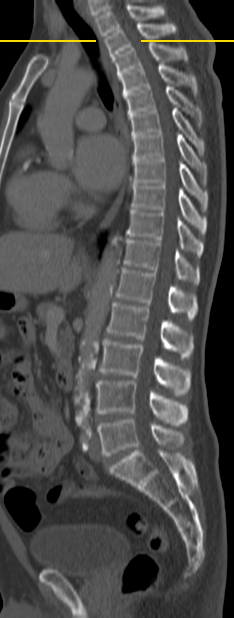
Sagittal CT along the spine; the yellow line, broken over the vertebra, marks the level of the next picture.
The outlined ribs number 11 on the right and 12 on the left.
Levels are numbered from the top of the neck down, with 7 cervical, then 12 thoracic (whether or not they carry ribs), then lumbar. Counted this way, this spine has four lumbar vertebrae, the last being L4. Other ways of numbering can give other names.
The line runs through the body of T2.
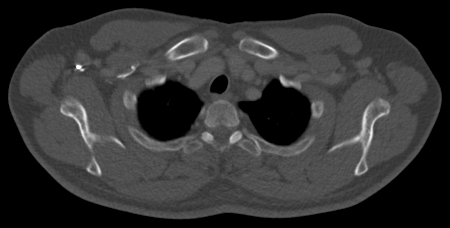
CT, axial slice, bone window.
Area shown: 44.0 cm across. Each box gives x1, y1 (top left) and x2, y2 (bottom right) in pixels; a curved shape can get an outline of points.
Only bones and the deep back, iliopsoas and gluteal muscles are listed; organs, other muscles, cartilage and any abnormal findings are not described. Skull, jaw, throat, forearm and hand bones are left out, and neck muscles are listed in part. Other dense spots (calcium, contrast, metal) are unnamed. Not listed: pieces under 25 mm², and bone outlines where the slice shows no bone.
T2 vertebra at x1=205 y1=101 x2=239 y2=126 and x1=202 y1=138 x2=211 y2=143 and x1=229 y1=139 x2=239 y2=143. The part of T3 is at x1=239 y1=139 x2=259 y2=155 and x1=183 y1=141 x2=202 y2=152 and x1=229 y1=132 x2=241 y2=140 and x1=202 y1=132 x2=211 y2=138. Left 1st rib: x1=280 y1=76 x2=301 y2=89. Left 2nd rib at x1=311 y1=101 x2=322 y2=117. The left 3rd rib is at x1=248 y1=135 x2=313 y2=155. Right 1st rib: x1=146 y1=76 x2=165 y2=86. Right 2nd rib at x1=123 y1=91 x2=136 y2=109. The right 3rd rib is at outline 129,127 157,142 182,139 184,144 178,149 157,151 140,143 131,134. The left clavicle is at x1=240 y1=39 x2=279 y2=60. Right clavicle at x1=164 y1=36 x2=207 y2=61. Left scapula: outline 376,97 386,100 390,109 374,123 367,169 354,175 362,154 358,144 327,152 358,130 363,110. The right scapula is at outline 69,95 83,104 93,130 120,141 120,146 113,141 93,144 100,174 87,170 90,153 78,126 59,110 60,102. The left deep back muscles are at x1=228 y1=148 x2=259 y2=177. The right deep back muscles are at x1=183 y1=147 x2=216 y2=175.